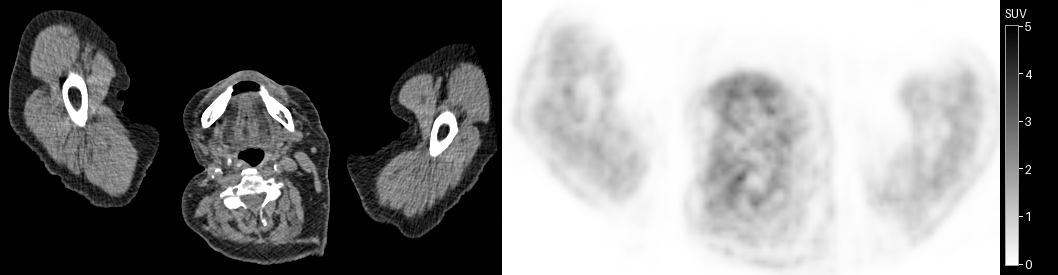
PET/CT with FDG, transverse slice; CT on the left, PET in inverted gray scale on the right.
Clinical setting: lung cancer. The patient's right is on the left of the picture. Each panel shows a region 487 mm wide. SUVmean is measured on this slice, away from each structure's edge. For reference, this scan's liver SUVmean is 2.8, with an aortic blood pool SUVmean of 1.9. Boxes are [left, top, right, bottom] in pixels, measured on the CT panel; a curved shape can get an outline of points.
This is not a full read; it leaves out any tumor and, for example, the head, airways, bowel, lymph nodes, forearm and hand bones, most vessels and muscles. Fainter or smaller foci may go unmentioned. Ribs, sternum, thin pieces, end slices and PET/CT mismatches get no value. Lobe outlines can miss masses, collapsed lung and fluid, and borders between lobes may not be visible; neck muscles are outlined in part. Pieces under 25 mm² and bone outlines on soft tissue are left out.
Level of the middle cervical spine.
Left humerus, [430, 111, 456, 157], SUVmean 0.9. The right humerus is at [63, 73, 87, 126], SUVmean 1.1. The cervical vertebrae (parts of two levels) are at [243, 170, 256, 173] and outline 241,172 282,183 277,188 279,195 263,206 267,195 265,190 238,193 238,188 234,187 231,193 221,196 227,188 237,186 and [224, 197, 243, 207] and [260, 213, 266, 225], SUVmean 1.1.